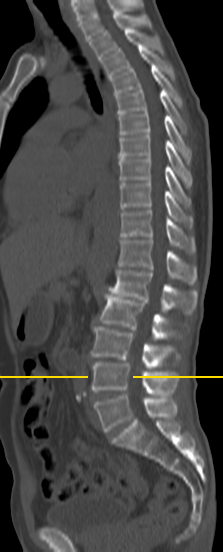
Sagittal CT along the spine; the yellow line, broken over the vertebra, marks the level of the next picture.
The line runs through the body of L4.
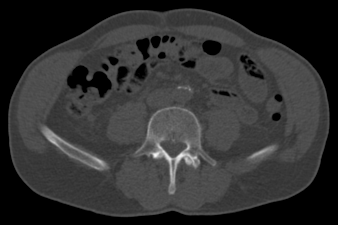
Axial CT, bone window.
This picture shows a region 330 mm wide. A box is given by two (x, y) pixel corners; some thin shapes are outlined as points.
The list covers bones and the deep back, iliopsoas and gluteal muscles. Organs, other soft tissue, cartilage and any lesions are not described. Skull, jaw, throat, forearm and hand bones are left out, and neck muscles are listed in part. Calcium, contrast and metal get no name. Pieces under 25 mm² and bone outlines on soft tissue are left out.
| Structure | Location |
|---|---|
| part of L3 | (185, 157)-(190, 164) |
| L4 | outline (172, 106) (187, 109) (196, 117) (200, 147) (216, 164) (209, 164) (200, 156) (199, 164) (194, 167) (190, 157) (181, 157) (174, 172) (174, 191) (169, 193) (168, 160) (164, 156) (134, 154) (145, 142) (152, 114) |
| left iliac bone | (245, 143)-(277, 162) |
| right iliac bone | outline (40, 123) (75, 148) (104, 160) (107, 170) (97, 170) (64, 153) (44, 137) |
| left paraspinal muscles | (178, 166)-(230, 205) |
| right paraspinal muscles | (117, 160)-(167, 205) |
| right gluteus medius | (75, 161)-(82, 167) |
| left psoas muscle | (208, 109)-(237, 148) |
| right psoas muscle | (108, 103)-(145, 142) |